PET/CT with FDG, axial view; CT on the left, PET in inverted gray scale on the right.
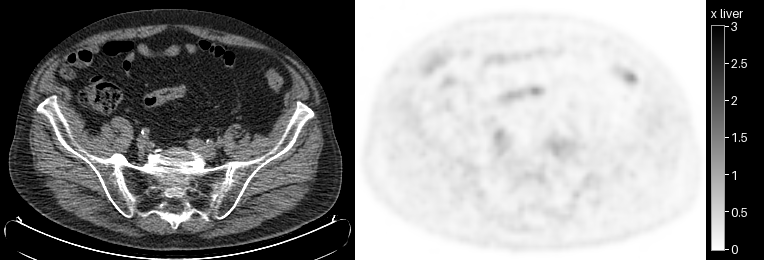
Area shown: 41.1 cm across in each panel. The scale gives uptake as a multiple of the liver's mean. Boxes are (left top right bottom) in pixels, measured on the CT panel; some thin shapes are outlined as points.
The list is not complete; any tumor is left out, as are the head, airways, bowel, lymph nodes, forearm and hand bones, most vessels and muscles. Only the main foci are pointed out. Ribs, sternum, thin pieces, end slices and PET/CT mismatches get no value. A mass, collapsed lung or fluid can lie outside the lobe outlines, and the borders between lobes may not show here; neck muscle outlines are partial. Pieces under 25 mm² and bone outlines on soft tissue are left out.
The slice passes through the pelvis.
The left iliac artery is at (216 138 221 146). The right iliac artery is at (141 128 148 135). The left iliac vein is at (189 139 215 159), about 0.7 x liver. Right iliac vein: (137 136 147 149). Left paraspinal muscles (184 219 207 232): about 0.2 x liver. Right paraspinal muscles (139 216 168 232): about 0.3 x liver. Left gluteus maximus (222 186 304 232): about 0.2 x liver. Right gluteus maximus, (47 180 126 231), about 0.2 x liver. Left gluteus medius outline 312,130 318,133 320,145 313,169 307,177 251,196 245,195 249,185 261,173 291,158 302,147: about 0.2 x liver. Right gluteus medius (30 131 98 188): about 0.2 x liver. Left gluteus minimus at (272 146 294 163). Right gluteus minimus: outline 43,118 48,122 62,144 77,159 73,159 56,149 42,123. Left iliopsoas muscle, (222 107 294 159), about 0.2 x liver. The right iliopsoas muscle is at (64 110 132 156), about 0.2 x liver. Left iliac bone outline 298,102 310,109 312,116 300,128 291,147 263,165 248,181 232,210 226,216 217,218 215,207 229,177 231,164 251,161 271,151 287,130: about 0.3 x liver. Right iliac bone, outline 52,96 55,96 56,104 75,143 98,157 110,158 115,154 118,156 117,173 127,190 132,209 129,217 123,215 111,202 91,166 60,142 47,117 37,110 41,103, about 0.4 x liver. Sacrum (117 155 230 228): about 0.3 x liver.